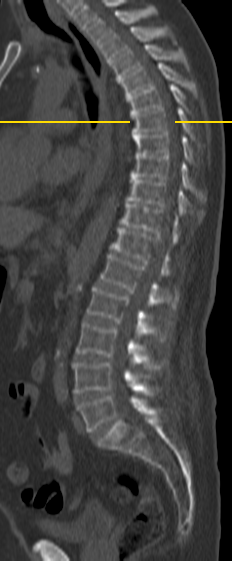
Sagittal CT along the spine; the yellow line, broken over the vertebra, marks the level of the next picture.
The line runs through the body of T7.
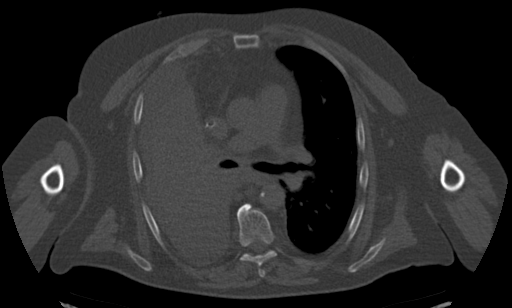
Axial CT, bone window.
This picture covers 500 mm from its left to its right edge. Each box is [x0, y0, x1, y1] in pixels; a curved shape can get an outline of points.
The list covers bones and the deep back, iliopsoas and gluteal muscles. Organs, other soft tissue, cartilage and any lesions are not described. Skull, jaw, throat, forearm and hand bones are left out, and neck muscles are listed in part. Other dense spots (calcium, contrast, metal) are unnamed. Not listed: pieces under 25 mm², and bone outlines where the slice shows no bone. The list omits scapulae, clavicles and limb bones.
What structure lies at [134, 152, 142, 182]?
Right rib 6.
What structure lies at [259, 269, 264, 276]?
Part of T6.
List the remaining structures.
Left paraspinal muscles: [268, 260, 299, 277]
Right paraspinal muscles: [220, 263, 256, 280]
Left rib 6: [360, 163, 367, 190]
Right rib 4: [164, 47, 183, 62]
Left rib 4: [315, 47, 347, 76]
Left rib 7: [346, 204, 362, 242]
Right rib 7: [143, 204, 163, 248]
Sternum: [233, 35, 258, 48]
T7: [238, 205, 272, 245] and [239, 251, 277, 265]
Right rib 5: [134, 95, 142, 123]
Left rib 5: [358, 120, 364, 150]